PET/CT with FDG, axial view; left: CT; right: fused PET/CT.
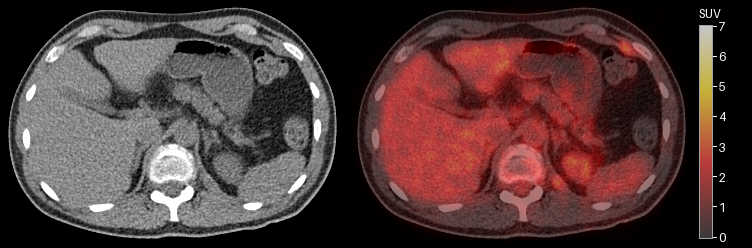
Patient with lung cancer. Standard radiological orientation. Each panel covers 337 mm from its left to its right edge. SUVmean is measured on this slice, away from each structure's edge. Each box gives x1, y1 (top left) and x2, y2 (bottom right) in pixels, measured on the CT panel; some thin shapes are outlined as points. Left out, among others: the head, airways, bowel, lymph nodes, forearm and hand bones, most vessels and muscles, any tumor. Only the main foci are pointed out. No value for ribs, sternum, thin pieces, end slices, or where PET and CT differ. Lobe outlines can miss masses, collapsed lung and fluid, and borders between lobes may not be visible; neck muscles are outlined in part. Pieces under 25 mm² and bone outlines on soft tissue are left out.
The slice passes through the abdomen.
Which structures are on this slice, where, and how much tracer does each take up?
Anatomy and uptake:
- Left adrenal gland: x1=203 y1=131 x2=218 y2=151
- Right adrenal gland: x1=130 y1=145 x2=146 y2=171
- Gallbladder: outline 62,89 72,89 85,95 89,99 105,105 106,110 70,101 62,96
- Left kidney: x1=213 y1=152 x2=242 y2=182; SUVmean 2.6
- Liver: x1=30 y1=49 x2=154 y2=201 and x1=93 y1=37 x2=178 y2=91; SUVmean 2.3
- Pancreas: x1=172 y1=82 x2=222 y2=121 and x1=224 y1=123 x2=237 y2=128 and x1=238 y1=131 x2=249 y2=141; SUVmean 1.8
- Spleen: x1=238 y1=152 x2=305 y2=199; SUVmean 1.8
- Stomach: x1=149 y1=39 x2=252 y2=118; SUVmean 1.1
- Aorta: x1=173 y1=122 x2=197 y2=145; SUVmean 2.0
- Inferior vena cava: x1=136 y1=123 x2=162 y2=145; SUVmean 1.8
- Portal and splenic vein: x1=126 y1=108 x2=146 y2=118 and x1=224 y1=131 x2=249 y2=144
- Left deep back muscles: x1=179 y1=196 x2=240 y2=224; SUVmean 0.7
- Right deep back muscles: x1=109 y1=197 x2=168 y2=225; SUVmean 0.6
- Vertebrae (parts of two levels): x1=182 y1=187 x2=192 y2=193 and x1=151 y1=191 x2=161 y2=196 and outline 190,193 192,193 192,196 189,199 178,203 175,210 175,221 171,219 170,208 164,202 157,202 151,198 163,196 168,199 175,199
- Right ribs: x1=47 y1=48 x2=55 y2=61 and x1=27 y1=85 x2=35 y2=99 and x1=24 y1=129 x2=28 y2=145 and x1=41 y1=182 x2=57 y2=199 and x1=89 y1=205 x2=111 y2=210
- Left ribs: x1=284 y1=43 x2=302 y2=59 and x1=310 y1=83 x2=319 y2=96 and x1=315 y1=120 x2=320 y2=138 and x1=289 y1=174 x2=305 y2=191 and x1=246 y1=203 x2=260 y2=208